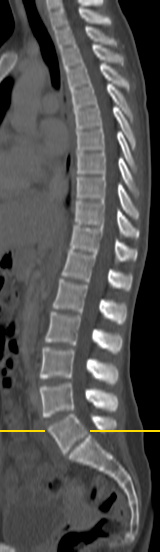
The yellow line on this side view shows where the following axial slice lies.
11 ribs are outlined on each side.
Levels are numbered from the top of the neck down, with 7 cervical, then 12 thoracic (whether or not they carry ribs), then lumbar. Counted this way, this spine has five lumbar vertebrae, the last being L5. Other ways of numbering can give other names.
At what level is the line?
The line crosses the L5 vertebral body.
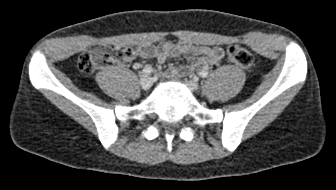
CT, axial slice, soft-tissue window.
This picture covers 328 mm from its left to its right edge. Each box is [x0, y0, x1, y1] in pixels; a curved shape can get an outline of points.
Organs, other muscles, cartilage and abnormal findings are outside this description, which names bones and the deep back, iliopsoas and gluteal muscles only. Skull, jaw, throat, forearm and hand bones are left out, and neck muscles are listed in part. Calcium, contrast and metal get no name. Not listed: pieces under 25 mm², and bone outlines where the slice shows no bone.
[{"structure": "L5 vertebra", "location": "[127, 82, 221, 123] and [167, 135, 171, 149] and [149, 132, 157, 138]"}, {"structure": "left ilium", "location": "outline 290,41 294,41 305,55 305,78 258,109 244,126 240,142 230,151 222,145 225,113 252,106 275,85 286,61 286,47"}, {"structure": "right ilium", "location": "outline 36,50 43,53 52,74 70,92 95,106 112,110 117,137 108,148 99,140 92,116 77,103 57,91 33,85 28,64"}, {"structure": "sacrum", "location": "[116, 106, 129, 122] and [212, 113, 221, 122]"}, {"structure": "left deep back muscles", "location": "[175, 138, 221, 163]"}, {"structure": "right deep back muscles", "location": "[116, 133, 164, 162]"}, {"structure": "left gluteus medius", "location": "outline 292,86 298,86 298,89 291,103 265,128 245,137 245,127 253,116"}, {"structure": "right gluteus medius", "location": "outline 44,90 57,93 80,107 91,118 95,131 88,131 71,115 53,105 45,98"}, {"structure": "left psoas", "location": "[202, 66, 243, 98]"}, {"structure": "left iliacus", "location": "outline 279,59 281,69 274,85 249,105 233,109 233,104 246,98"}, {"structure": "right psoas", "location": "[96, 64, 138, 100]"}, {"structure": "right iliacus", "location": "outline 59,73 71,79 81,89 94,93 106,103 99,105 94,101 79,97 59,80"}]